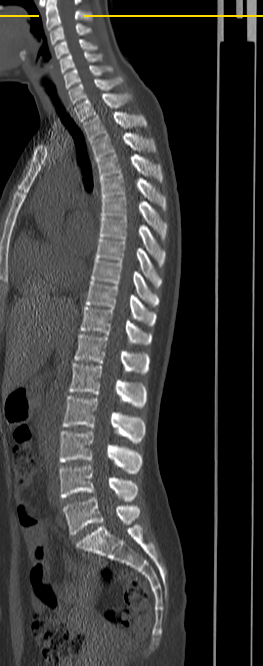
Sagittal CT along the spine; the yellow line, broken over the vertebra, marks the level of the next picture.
The slice is at C2.
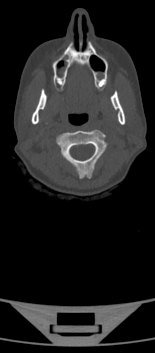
CT, axial slice, bone window.
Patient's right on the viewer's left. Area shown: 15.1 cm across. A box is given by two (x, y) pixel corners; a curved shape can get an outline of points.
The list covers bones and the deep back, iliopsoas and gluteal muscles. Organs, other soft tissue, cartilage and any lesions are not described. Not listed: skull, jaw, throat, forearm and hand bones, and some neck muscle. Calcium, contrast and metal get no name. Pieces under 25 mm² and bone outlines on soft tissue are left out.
[{"structure": "C2", "location": "(57, 130)-(105, 178)"}]